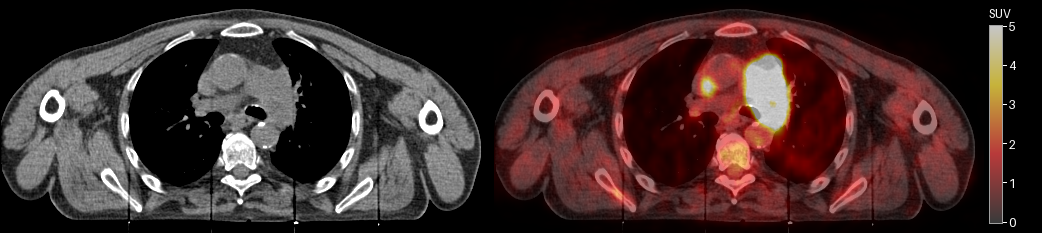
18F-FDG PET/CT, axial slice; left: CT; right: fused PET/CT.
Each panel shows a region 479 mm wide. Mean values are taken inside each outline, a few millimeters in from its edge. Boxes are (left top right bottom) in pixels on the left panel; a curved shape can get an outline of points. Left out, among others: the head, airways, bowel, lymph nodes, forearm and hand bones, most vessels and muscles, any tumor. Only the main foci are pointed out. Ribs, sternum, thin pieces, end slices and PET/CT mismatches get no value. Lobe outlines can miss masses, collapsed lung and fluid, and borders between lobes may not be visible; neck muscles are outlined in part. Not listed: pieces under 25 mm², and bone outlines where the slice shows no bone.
The slice passes through the chest.
| Structure | Location | Uptake |
|---|---|---|
| left lower lobe | (271 124 345 182) | SUVmean about 1.1 |
| right lower lobe | (151 126 223 185) | SUVmean about 0.6 |
| left upper lobe | (274 38 351 143) | SUVmean about 0.9 |
| right upper lobe | (129 40 216 168) | SUVmean about 0.4 |
| aorta | (212 55 245 88) and (251 123 279 148) | SUVmean about 1.6 |
| pulmonary artery | outline 255,70 260,70 279,92 280,99 274,108 251,93 243,93 234,105 215,106 218,98 242,94 246,81 | - |
| left deep back muscles | (248 186 285 206) | SUVmean about 0.9 |
| right deep back muscles | (198 187 234 206) | SUVmean about 0.8 |
| left humerus | (419 101 442 134) | SUVmean about 0.6 |
| right humerus | (40 90 64 122) | SUVmean about 1.0 |
| left scapula | outline 366,178 372,182 368,193 338,212 336,207 | SUVmean about 1.4 |
| right scapula | outline 105,169 110,169 127,194 140,204 139,211 105,184 102,179 102,172 | SUVmean about 1.3 |
| sternum | (222 22 261 36) | - |
| vertebrae (parts of two levels) | (229 134 248 139) and (223 140 256 169) and (221 175 260 194) | SUVmean about 2.7 |
| right ribs | (164 32 193 49) and (127 69 140 89) and (121 114 128 137) and (127 149 137 166) and (143 175 163 193) | - |
| left ribs | (288 32 316 49) and (345 72 356 93) and (352 112 357 136) and (340 149 353 168) and (314 178 334 193) | - |
An area of increased uptake lies in the chest, left of the midline, next to the left upper lobe and the aorta, covering (249 53 296 133); peak over SUV 5, where the scale ends. Focal uptake in the chest, right of the midline, next to the aorta, at (207 77 221 97): peak over SUV 5, where the scale ends.